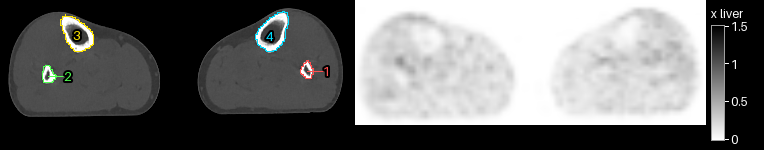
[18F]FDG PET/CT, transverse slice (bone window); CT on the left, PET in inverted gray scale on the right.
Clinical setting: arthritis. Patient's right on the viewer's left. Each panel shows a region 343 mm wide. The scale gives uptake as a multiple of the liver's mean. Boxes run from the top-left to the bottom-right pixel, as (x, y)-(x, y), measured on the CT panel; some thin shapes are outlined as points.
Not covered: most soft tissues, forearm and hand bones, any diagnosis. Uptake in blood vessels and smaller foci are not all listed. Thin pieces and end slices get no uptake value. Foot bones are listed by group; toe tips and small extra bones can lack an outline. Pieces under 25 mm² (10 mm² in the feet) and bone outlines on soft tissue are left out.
Lower legs.
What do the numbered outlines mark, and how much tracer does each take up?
1: left fibula
2: right fibula
3: right tibia, about 0.1 x liver
4: left tibia, about 0.1 x liver